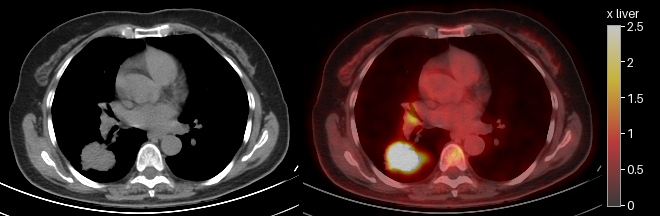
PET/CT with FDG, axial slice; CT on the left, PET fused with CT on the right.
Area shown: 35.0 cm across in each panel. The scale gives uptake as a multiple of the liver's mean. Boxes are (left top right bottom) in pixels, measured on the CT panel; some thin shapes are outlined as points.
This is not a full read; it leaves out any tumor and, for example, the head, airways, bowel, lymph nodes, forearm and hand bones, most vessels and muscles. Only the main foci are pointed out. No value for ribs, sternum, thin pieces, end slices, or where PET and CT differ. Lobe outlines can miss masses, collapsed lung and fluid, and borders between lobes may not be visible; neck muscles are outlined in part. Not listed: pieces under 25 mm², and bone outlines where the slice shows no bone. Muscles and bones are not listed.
The slice passes through the chest.
[{"structure": "left lower lobe", "location": "(167 111 246 180)", "uptake": "mean uptake 0.3 times the liver's"}, {"structure": "right lower lobe", "location": "(63 125 145 182)", "uptake": "mean uptake 0.4 times the liver's"}, {"structure": "right middle lobe", "location": "(66 72 115 126)", "uptake": "mean uptake 0.3 times the liver's"}, {"structure": "left upper lobe", "location": "(146 35 248 119)", "uptake": "mean uptake 0.2 times the liver's"}, {"structure": "right upper lobe", "location": "outline 98,38 138,39 144,46 127,55 118,65 115,75 88,71 75,75 66,90 65,100 68,116 79,128 62,151 53,124 55,92 69,63 87,44", "uptake": "mean uptake 0.2 times the liver's"}, {"structure": "left atrium", "location": "(129 102 174 129)", "uptake": "mean uptake 0.8 times the liver's"}, {"structure": "right atrium", "location": "(116 69 123 87)"}, {"structure": "aorta", "location": "(122 74 156 98) and (160 135 181 156)", "uptake": "mean uptake 0.8 times the liver's"}, {"structure": "junction of the right ventricular outflow tract and the main pulmonary artery", "location": "(144 51 176 84)", "uptake": "mean uptake 0.6 times the liver's"}]
Focal uptake in the right lung field, in or next to the right lower lobe, at (83 141 124 173): peak over 2.5 x liver, where the scale ends. Focal uptake in the chest, right of the midline, at (104 114 114 123): peak uptake 1.9 times the liver's mean.